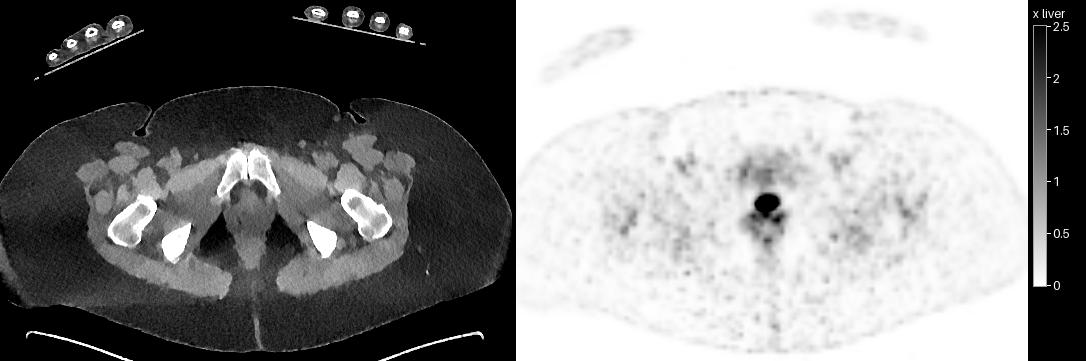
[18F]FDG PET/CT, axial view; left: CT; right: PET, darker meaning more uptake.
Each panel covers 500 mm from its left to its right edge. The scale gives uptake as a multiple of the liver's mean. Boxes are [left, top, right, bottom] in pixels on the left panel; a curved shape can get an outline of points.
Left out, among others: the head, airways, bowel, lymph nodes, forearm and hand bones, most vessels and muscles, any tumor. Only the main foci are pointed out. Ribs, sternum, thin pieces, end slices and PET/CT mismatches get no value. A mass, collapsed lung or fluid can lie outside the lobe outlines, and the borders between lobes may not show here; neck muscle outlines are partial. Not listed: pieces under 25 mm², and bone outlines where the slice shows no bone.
The slice passes through the pelvis.
On this slice:
- Left gluteus maximus: [281, 233, 404, 294]; about 0.2 x liver
- Right gluteus maximus: [100, 244, 228, 294]; about 0.2 x liver
- Left iliopsoas muscle: [338, 164, 364, 186]; about 0.1 x liver
- Right iliopsoas muscle: [134, 169, 156, 191]; about 0.2 x liver
- Left pubis: [249, 151, 278, 196]; about 0.8 x liver
- Left ischium: [307, 221, 335, 259]; about 0.5 x liver
- Right pubis: [216, 151, 246, 199]; about 0.8 x liver
- Right ischium: [161, 224, 189, 260]; about 0.5 x liver
- Left femur: [341, 189, 392, 239]; about 0.3 x liver
- Right femur: [107, 195, 155, 246]; about 0.3 x liver
There is increased uptake at [239, 194, 263, 217] and [257, 216, 263, 222] (highest among them: peak above the display maximum of 2.5 x liver).